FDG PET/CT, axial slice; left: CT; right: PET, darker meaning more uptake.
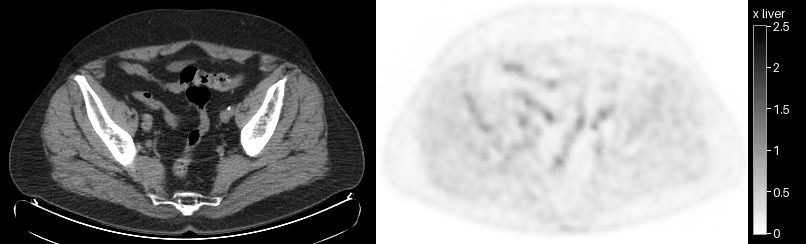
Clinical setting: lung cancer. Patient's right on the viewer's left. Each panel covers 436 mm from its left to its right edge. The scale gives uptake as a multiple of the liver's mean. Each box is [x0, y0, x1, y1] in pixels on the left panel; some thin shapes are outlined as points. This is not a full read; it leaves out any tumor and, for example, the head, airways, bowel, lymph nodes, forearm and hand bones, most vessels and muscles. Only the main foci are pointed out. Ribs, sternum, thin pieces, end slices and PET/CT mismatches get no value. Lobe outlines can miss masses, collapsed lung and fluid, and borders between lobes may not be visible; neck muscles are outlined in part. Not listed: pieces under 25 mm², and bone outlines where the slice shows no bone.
Pelvic level.
Left iliac artery: [227, 106, 233, 112]. Right iliac artery at [143, 114, 150, 118]. Left iliac vein at [220, 110, 231, 122]. The right iliac vein is at [142, 119, 151, 131]. The left gluteus maximus is at outline 317,147 325,152 325,166 320,174 266,195 233,213 224,214 220,211 222,202 260,170 291,160, mean uptake 0.2 times the liver's. The right gluteus maximus is at [51, 156, 153, 213], mean uptake 0.3 times the liver's. Left gluteus medius [262, 83, 321, 163]: mean uptake 0.3 times the liver's. Right gluteus medius, [45, 91, 90, 157], mean uptake 0.4 times the liver's. The left gluteus minimus is at outline 294,80 302,83 294,117 280,140 270,146 284,111 287,88, mean uptake 0.3 times the liver's. Right gluteus minimus, outline 71,85 77,87 84,111 109,155 98,151 89,143 76,121 69,92, mean uptake 0.4 times the liver's. Left iliopsoas outline 273,71 278,79 267,89 253,115 244,124 239,124 234,117 235,107 260,80: mean uptake 0.3 times the liver's. The right iliopsoas is at [93, 84, 136, 132], mean uptake 0.4 times the liver's. Left ilium [241, 79, 285, 155]: mean uptake 0.4 times the liver's. The right ilium is at outline 77,75 83,76 110,119 132,140 134,154 129,165 116,159 95,130 88,116 82,90 75,79, mean uptake 0.5 times the liver's. Sacrum [150, 193, 220, 214]: mean uptake 0.2 times the liver's.